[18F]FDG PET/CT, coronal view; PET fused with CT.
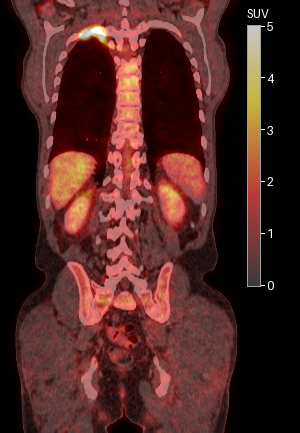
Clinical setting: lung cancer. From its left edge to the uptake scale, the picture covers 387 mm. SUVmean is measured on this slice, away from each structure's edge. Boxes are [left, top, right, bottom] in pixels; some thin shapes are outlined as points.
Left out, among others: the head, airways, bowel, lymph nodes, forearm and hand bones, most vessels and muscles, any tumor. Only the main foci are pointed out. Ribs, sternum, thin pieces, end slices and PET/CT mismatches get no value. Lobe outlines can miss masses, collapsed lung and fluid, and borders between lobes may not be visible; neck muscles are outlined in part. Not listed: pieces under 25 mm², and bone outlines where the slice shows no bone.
The plane lies in the back part of the trunk.
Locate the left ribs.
Outline 151,21 171,24 180,36 166,27 151,27 150,25 146,29 146,22 and [138, 37, 144, 46] and [184, 43, 190, 51] and [137, 56, 140, 65] and [190, 58, 195, 66] and [193, 73, 198, 81] and [196, 90, 201, 100] and [199, 111, 202, 121] and [200, 135, 206, 147] and [139, 135, 142, 145] and [141, 154, 144, 162] and [205, 167, 207, 179] and [143, 180, 150, 188] and [202, 202, 204, 215].
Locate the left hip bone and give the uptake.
At [153, 358, 169, 396]; SUVmean 1.3.
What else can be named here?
Right lower lobe: [49, 47, 114, 181]; SUVmean 0.6, well below the liver
Right kidney: [64, 197, 88, 231]; SUVmean 2.5, similar to the liver
Left deep back muscles: [130, 206, 164, 267] and [128, 0, 145, 27]; SUVmean 0.7
Left ilium: [153, 262, 171, 321]; SUVmean 1.9
Right deep back muscles: [102, 0, 121, 29]; SUVmean 1.0
Left gluteus medius: [170, 266, 189, 316]; SUVmean 0.6
Right gluteus maximus: [21, 302, 81, 432]; SUVmean 0.6
Right gluteus medius: [53, 266, 77, 325]; SUVmean 0.6
Right ribs: [90, 26, 105, 35] and [67, 34, 80, 44] and [109, 41, 114, 48] and [59, 52, 66, 61] and [114, 56, 119, 65] and [56, 64, 61, 72] and [54, 77, 59, 85] and [52, 94, 56, 102] and [51, 112, 55, 123] and [111, 133, 114, 143] and [47, 135, 52, 147] and [108, 152, 112, 162] and [43, 165, 47, 175] and [103, 178, 110, 185] and [46, 195, 48, 205]
Left gluteus maximus: [144, 294, 230, 432]; SUVmean 0.6
Vertebrae (parts of 18 levels): [120, 0, 127, 5] and [122, 9, 125, 16] and [122, 19, 127, 27] and [106, 22, 144, 40] and [116, 39, 122, 50] and [129, 39, 138, 50] and [118, 58, 138, 74] and [117, 75, 138, 89] and [116, 92, 140, 104] and [116, 107, 140, 121] and [115, 122, 138, 136] and [116, 137, 122, 147] and [130, 139, 136, 147] and [113, 152, 121, 170] and [132, 152, 138, 170] and [111, 169, 122, 186] and [130, 171, 140, 196] and [100, 189, 140, 218] and [146, 197, 151, 201] and [99, 208, 113, 220] and [135, 208, 140, 215] and [113, 217, 129, 239] and [106, 229, 111, 237] and [95, 236, 99, 243] and outline 122,236 124,236 124,243 130,252 121,250 112,260 111,251 114,247 119,245 and [106, 249, 110, 256] and [111, 257, 138, 275] and [106, 266, 108, 273] and [109, 272, 142, 286]; SUVmean 2.2
Left upper lobe: [151, 32, 163, 35]
Right hip bone: [81, 358, 96, 398]; SUVmean 1.0
Spleen: [162, 154, 202, 203]; SUVmean 1.9, below the liver
Sacrum: [92, 281, 114, 320] and [134, 285, 155, 318] and [114, 291, 135, 308]; SUVmean 2.0
Right clavicle: [57, 0, 73, 6]
Right scapula: outline 45,21 49,22 54,28 61,24 63,26 60,31 49,37 45,49 44,89 48,97 46,102 42,83 43,51 46,42; SUVmean 1.0
Liver: [49, 148, 93, 207]; SUVmean 2.6
Left scapula: outline 198,9 202,9 199,27 204,41 209,69 209,93 207,93 208,69 203,55 202,39 195,24 183,18 183,15 193,17; SUVmean 0.9
Right ilium: [68, 262, 96, 323]; SUVmean 1.9
Right upper lobe: outline 86,37 93,37 103,45 103,48 84,51 70,65 65,65 70,52 81,39; SUVmean 0.7, well below the liver
Left kidney: [158, 184, 184, 220]; SUVmean 2.5, similar to the liver
Left lower lobe: [141, 34, 204, 173]; SUVmean 0.5, well below the liver
There is a focus of increased uptake at the edge of a right rib (peak above SUV 5, the top of the scale), at [80, 26, 104, 42].